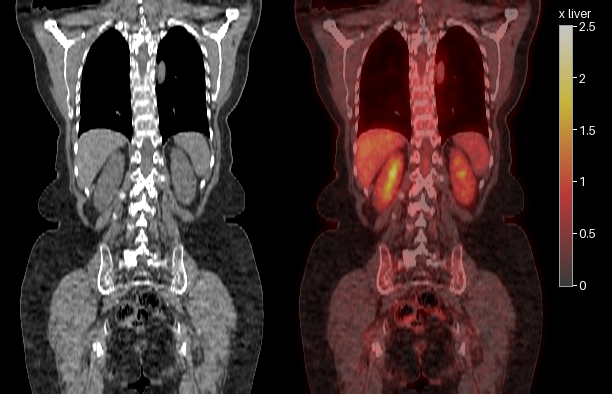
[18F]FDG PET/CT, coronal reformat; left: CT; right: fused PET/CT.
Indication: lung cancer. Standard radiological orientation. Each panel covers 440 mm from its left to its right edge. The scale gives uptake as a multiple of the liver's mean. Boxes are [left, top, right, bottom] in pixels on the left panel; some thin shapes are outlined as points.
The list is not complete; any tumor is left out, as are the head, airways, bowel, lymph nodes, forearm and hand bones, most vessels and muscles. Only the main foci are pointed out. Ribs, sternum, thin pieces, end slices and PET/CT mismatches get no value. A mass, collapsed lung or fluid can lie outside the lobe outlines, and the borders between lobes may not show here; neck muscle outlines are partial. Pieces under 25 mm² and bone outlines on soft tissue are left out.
The plane lies in the back part of the trunk.
On this slice:
Left kidney: [171, 147, 196, 202]; mean uptake 1.0 times the liver's
Right kidney: [93, 153, 123, 209]; mean uptake 1.3 times the liver's
Liver: [78, 128, 126, 187]; mean uptake on this slice 1.0 times the whole liver's mean
Left lower lobe: [156, 56, 208, 143]; mean uptake 0.3 times the liver's
Right lower lobe: [79, 66, 131, 140]; mean uptake 0.3 times the liver's
Left upper lobe: [158, 28, 203, 77]; mean uptake 0.3 times the liver's
Right upper lobe: [81, 28, 129, 99]; mean uptake 0.2 times the liver's
Spleen: [173, 131, 209, 174]; mean uptake 0.7 times the liver's
Aorta: [157, 63, 165, 83]
Left deep back muscles: [149, 194, 178, 252] and [144, 0, 161, 30]; mean uptake 0.3 times the liver's
Right deep back muscles: [106, 216, 133, 252] and [121, 0, 138, 30]; mean uptake 0.3 times the liver's
Left gluteus maximus: [188, 269, 233, 393]; mean uptake 0.2 times the liver's
Right gluteus maximus: [49, 269, 97, 393]; mean uptake 0.3 times the liver's
Left gluteus medius: [184, 253, 198, 284]; mean uptake 0.3 times the liver's
Right gluteus medius: [87, 250, 99, 280]; mean uptake 0.3 times the liver's
Left ilium: [172, 247, 186, 293]; mean uptake 0.5 times the liver's
Left ischium: [179, 341, 185, 355]
Left hip bone: [175, 322, 179, 334]
Right ilium: [98, 247, 112, 293]; mean uptake 0.6 times the liver's
Right ischium: [93, 341, 102, 355]
Right hip bone: [103, 325, 105, 334]
Sacrum: [110, 260, 173, 290]; mean uptake 0.3 times the liver's
Left scapula: outline 227,9 237,9 237,18 229,22 220,41 219,87 218,93 213,99 219,77 219,47 216,41 212,40 211,37 207,37 207,34 203,33 203,31 208,31 209,34 215,34 216,31 219,31 221,25 226,24; mean uptake 0.4 times the liver's
Right scapula: outline 45,22 55,22 57,30 61,31 61,33 64,34 64,37 67,41 75,41 76,38 81,38 83,34 83,40 76,40 75,43 72,43 66,53 65,77 69,94 68,102 70,108 72,109 72,118 70,118 67,105 67,88 65,83 65,50 62,44 59,43 58,40 56,40 55,34 52,33 51,30 47,30 47,28 45,27; mean uptake 0.4 times the liver's
Vertebrae (parts of 18 levels): [138, 0, 141, 2] and [139, 6, 142, 15] and [141, 16, 145, 27] and [125, 22, 129, 27] and [159, 22, 163, 27] and [139, 28, 150, 37] and [129, 34, 143, 43] and [145, 34, 159, 46] and [133, 44, 138, 52] and [148, 44, 152, 55] and [132, 63, 138, 74] and [147, 63, 151, 74] and [131, 75, 152, 90] and [133, 91, 153, 102] and [133, 103, 155, 118] and [135, 119, 157, 133] and [135, 134, 144, 146] and [149, 134, 157, 146] and [135, 150, 140, 162] and [153, 153, 158, 162] and [131, 169, 163, 196] and [130, 184, 136, 196] and [152, 188, 157, 196] and [120, 191, 124, 199] and [133, 194, 149, 212] and [129, 203, 132, 215] and [113, 213, 116, 218] and [136, 213, 146, 224] and [136, 228, 146, 240] and [127, 244, 152, 259]; mean uptake 0.7 times the liver's
Right ribs: [100, 22, 109, 30] and [116, 25, 121, 30] and [123, 31, 127, 37] and [129, 44, 132, 52] and [83, 50, 87, 62] and [130, 59, 132, 65] and [78, 69, 81, 77] and [76, 84, 79, 93] and [76, 94, 79, 102] and [76, 106, 79, 115] and [76, 122, 77, 130] and [75, 144, 76, 152] and [131, 156, 134, 162] and [75, 166, 76, 174] and [85, 188, 88, 196]
Left ribs: [167, 19, 179, 27] and [185, 25, 197, 37] and [160, 31, 164, 37] and [153, 44, 157, 55] and [201, 47, 206, 55] and [152, 59, 154, 65] and [205, 63, 208, 71] and [206, 78, 209, 87] and [206, 94, 209, 102] and [208, 109, 209, 118] and [210, 128, 212, 140] and [210, 156, 213, 168] and [159, 156, 163, 165] and [201, 181, 204, 187]
Increased uptake in or close to the right kidney lies at [112, 172, 114, 174]; peak uptake 2.2 times the liver's mean.